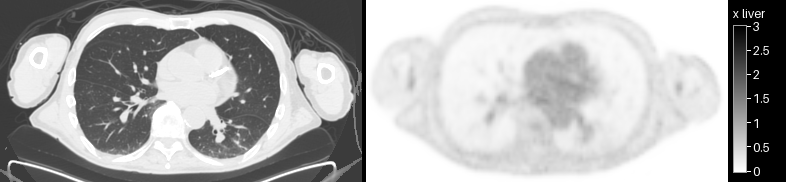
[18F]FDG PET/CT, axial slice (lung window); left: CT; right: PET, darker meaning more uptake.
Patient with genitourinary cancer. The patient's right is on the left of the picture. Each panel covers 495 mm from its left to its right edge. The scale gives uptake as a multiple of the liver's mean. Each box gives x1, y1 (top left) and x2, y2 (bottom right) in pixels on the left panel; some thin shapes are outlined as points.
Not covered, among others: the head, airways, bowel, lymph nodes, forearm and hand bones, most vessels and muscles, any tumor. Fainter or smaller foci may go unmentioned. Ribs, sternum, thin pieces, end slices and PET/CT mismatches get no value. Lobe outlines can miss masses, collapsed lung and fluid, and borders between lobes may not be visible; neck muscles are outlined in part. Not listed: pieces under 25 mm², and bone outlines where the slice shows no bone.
Chest.
The left lower lobe is at x1=188 y1=110 x2=268 y2=158, mean uptake 0.3 times the liver's. Right lower lobe x1=74 y1=81 x2=166 y2=155: mean uptake 0.2 times the liver's. The right middle lobe is at x1=76 y1=44 x2=160 y2=92, mean uptake 0.1 times the liver's. The left upper lobe is at x1=195 y1=25 x2=279 y2=123, mean uptake 0.1 times the liver's. The right upper lobe is at x1=85 y1=25 x2=197 y2=59, mean uptake 0.1 times the liver's. The myocardium is at x1=222 y1=76 x2=236 y2=91. The left atrium is at x1=166 y1=80 x2=215 y2=103, mean uptake 1.0 times the liver's. Right atrium at x1=157 y1=52 x2=171 y2=75. Aorta x1=169 y1=52 x2=194 y2=78 and x1=184 y1=107 x2=203 y2=128: mean uptake 0.9 times the liver's. Junction of the right ventricular outflow tract and the main pulmonary artery x1=195 y1=43 x2=223 y2=69: mean uptake 0.8 times the liver's. Left deep back muscles x1=172 y1=153 x2=200 y2=166: mean uptake 0.5 times the liver's. Right deep back muscles, x1=143 y1=151 x2=164 y2=165, mean uptake 0.5 times the liver's. Left humerus x1=317 y1=63 x2=334 y2=83: mean uptake 0.2 times the liver's. The right humerus is at x1=29 y1=47 x2=47 y2=68, mean uptake 0.2 times the liver's. Sternum: x1=168 y1=18 x2=191 y2=28. Vertebrae (parts of two levels), x1=153 y1=108 x2=184 y2=137 and x1=156 y1=141 x2=162 y2=145 and x1=172 y1=142 x2=179 y2=145 and x1=155 y1=145 x2=181 y2=159, mean uptake 0.5 times the liver's. The right ribs are at x1=88 y1=23 x2=111 y2=40 and x1=68 y1=68 x2=75 y2=84 and x1=67 y1=96 x2=74 y2=106 and x1=69 y1=113 x2=76 y2=126 and x1=80 y1=136 x2=96 y2=155 and outline 149,144 141,155 135,158 130,160 113,160 130,155. The left ribs are at x1=255 y1=32 x2=271 y2=48 and x1=280 y1=74 x2=285 y2=92 and x1=276 y1=104 x2=283 y2=118 and x1=268 y1=123 x2=277 y2=137 and x1=243 y1=144 x2=259 y2=160 and x1=195 y1=154 x2=221 y2=165.